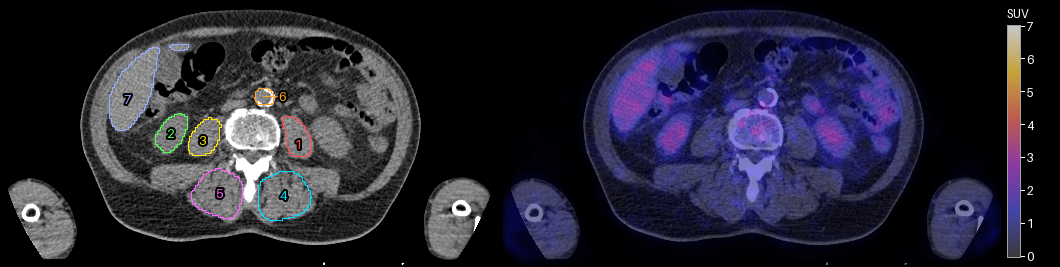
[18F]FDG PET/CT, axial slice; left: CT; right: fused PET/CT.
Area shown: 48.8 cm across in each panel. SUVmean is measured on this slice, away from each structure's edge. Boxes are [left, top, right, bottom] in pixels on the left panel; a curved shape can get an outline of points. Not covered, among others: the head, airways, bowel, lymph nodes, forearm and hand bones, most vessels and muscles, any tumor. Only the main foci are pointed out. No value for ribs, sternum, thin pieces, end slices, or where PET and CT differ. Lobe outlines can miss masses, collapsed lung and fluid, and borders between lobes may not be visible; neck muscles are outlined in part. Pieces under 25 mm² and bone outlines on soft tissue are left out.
The slice passes through the abdomen.
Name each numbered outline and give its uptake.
1: left psoas muscle, mean SUV 0.8
2: right kidney, mean SUV 2.3
3: right psoas muscle, mean SUV 0.8
4: left paraspinal muscles, mean SUV 0.7
5: right paraspinal muscles, mean SUV 0.8
6: aorta, mean SUV 1.5
7: liver, mean SUV 2.1
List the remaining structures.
Gallbladder: [155, 50, 181, 83]; mean SUV 1.2
Left kidney: [314, 117, 347, 156]; mean SUV 2.2
IVC: [229, 101, 244, 106]
Vertebra: [225, 108, 279, 149] and [235, 159, 267, 200]; mean SUV 1.6